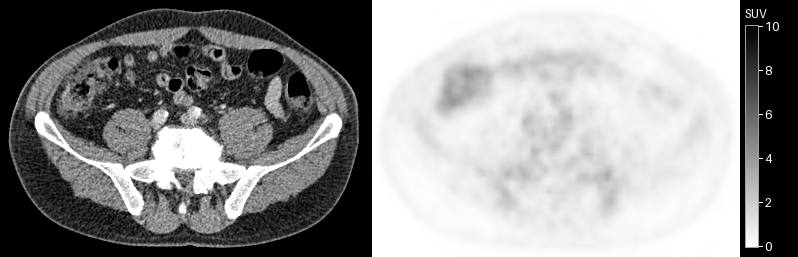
PET/CT with FDG, axial view; CT on the left, PET in inverted gray scale on the right.
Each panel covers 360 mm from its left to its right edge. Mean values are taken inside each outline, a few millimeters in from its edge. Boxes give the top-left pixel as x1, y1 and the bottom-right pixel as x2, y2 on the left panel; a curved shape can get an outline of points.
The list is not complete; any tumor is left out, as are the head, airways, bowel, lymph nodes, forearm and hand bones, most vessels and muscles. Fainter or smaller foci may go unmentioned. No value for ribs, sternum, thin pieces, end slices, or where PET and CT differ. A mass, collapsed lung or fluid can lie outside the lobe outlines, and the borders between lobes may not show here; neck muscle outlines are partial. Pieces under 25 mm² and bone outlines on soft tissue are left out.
Pelvic level.
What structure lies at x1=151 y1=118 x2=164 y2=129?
Right iliac vein.
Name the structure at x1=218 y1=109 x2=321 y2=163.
Left iliopsoas, SUVmean about 0.7.
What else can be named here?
Right ilium: outline 38,112 47,113 60,135 78,152 97,161 121,164 144,203 139,214 129,211 110,175 38,132 35,126; SUVmean about 1.6
Right iliac artery: x1=152 y1=109 x2=167 y2=120
Left deep back muscles: x1=189 y1=196 x2=224 y2=231; SUVmean about 0.7
Right iliopsoas: x1=58 y1=110 x2=148 y2=160; SUVmean about 0.7
Left iliac vein: x1=182 y1=113 x2=196 y2=125
Left ilium: outline 331,113 336,113 341,119 338,134 296,160 263,174 245,198 241,214 229,218 226,199 246,170 252,166 271,166 298,153 308,145; SUVmean about 1.6
Vertebra: x1=155 y1=127 x2=221 y2=160 and x1=158 y1=182 x2=170 y2=188 and x1=194 y1=184 x2=205 y2=192 and x1=180 y1=204 x2=185 y2=212; SUVmean about 1.6
Sacrum: x1=125 y1=153 x2=245 y2=188; SUVmean about 2.0
Right gluteus medius: outline 43,139 81,164 102,173 116,189 121,199 119,206 114,208 75,191 41,146; SUVmean about 0.6
Left iliac artery: x1=189 y1=107 x2=207 y2=120
Right deep back muscles: x1=145 y1=190 x2=177 y2=229; SUVmean about 0.8
Left gluteus medius: x1=248 y1=141 x2=334 y2=211; SUVmean about 0.7